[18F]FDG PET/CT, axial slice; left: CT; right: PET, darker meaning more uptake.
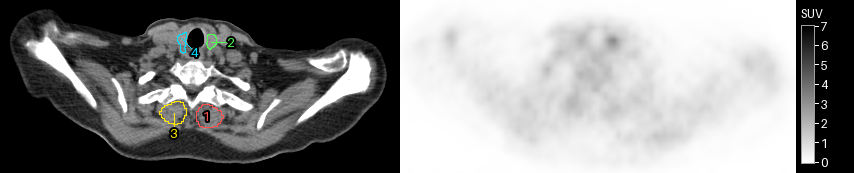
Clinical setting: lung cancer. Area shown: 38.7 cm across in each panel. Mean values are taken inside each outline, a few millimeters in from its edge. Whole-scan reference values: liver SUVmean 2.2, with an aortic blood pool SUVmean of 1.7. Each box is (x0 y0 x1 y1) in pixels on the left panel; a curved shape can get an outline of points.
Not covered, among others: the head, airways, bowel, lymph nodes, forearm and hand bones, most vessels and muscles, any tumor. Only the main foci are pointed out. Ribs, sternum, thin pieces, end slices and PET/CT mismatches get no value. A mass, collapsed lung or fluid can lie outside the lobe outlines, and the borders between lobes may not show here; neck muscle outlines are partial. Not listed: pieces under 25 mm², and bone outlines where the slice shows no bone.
Lower neck and top of the chest.
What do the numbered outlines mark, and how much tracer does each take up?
1: left paraspinal muscles, mean SUV 1.2
2: left lobe of the thyroid
3: right paraspinal muscles, mean SUV 1.4
4: right lobe of the thyroid
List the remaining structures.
Left clavicle: (311 53 345 70)
Left scapula: outline 353,55 362,56 368,64 366,86 346,93 302,118 347,72 and (259 111 266 124); mean SUV 0.7
Right scapula: outline 46,38 87,90 93,104 63,72 37,55 34,45 and (114 83 124 105); mean SUV 0.7
Vertebrae (parts of two levels): (176 62 209 83) and (161 85 184 103) and (198 87 221 106) and (193 96 201 104); mean SUV 1.7
Right ribs: (171 63 178 71) and (139 71 155 83) and (139 89 168 103)
Left ribs: (209 66 249 89) and (216 90 250 109)